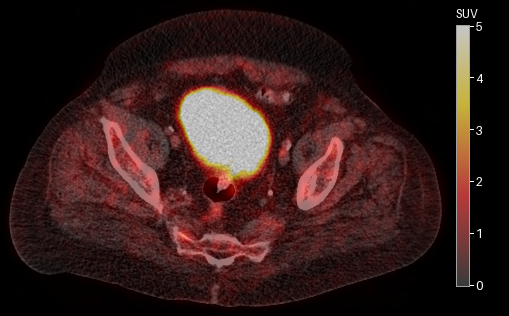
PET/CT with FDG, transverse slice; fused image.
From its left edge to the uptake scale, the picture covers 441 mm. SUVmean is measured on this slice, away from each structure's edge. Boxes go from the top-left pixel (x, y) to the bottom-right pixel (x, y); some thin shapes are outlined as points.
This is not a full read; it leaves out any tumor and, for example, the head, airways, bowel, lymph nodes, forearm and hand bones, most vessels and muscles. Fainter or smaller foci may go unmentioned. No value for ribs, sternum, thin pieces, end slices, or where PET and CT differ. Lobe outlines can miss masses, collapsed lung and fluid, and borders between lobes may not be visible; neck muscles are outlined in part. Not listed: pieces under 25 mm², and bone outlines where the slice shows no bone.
Pelvic level.
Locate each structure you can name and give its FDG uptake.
Urinary bladder, (183, 95) to (267, 177), peak above SUV 5, the top of the scale. Left iliac artery: (282, 138) to (291, 149). The right iliac artery is at (165, 126) to (172, 134). Left iliac vein at (278, 149) to (289, 165). Right iliac vein at (170, 135) to (180, 146). Left gluteus maximus, (264, 218) to (394, 272), SUVmean 0.5. The right gluteus maximus is at (53, 204) to (175, 266), SUVmean 0.5. Left gluteus medius, (313, 150) to (397, 223), SUVmean 0.6. Right gluteus medius outline (72, 133) (80, 136) (78, 160) (81, 166) (116, 195) (140, 207) (140, 214) (112, 203) (68, 203) (59, 199) (53, 180) (56, 153) (62, 138): SUVmean 0.7. Left gluteus minimus, outline (353, 144) (368, 150) (365, 165) (354, 185) (335, 202) (329, 203) (329, 196) (346, 171) (347, 156), SUVmean 0.8. Right gluteus minimus, outline (87, 124) (94, 124) (100, 130) (106, 157) (131, 187) (131, 192) (113, 186) (87, 162) (82, 139) (82, 129), SUVmean 0.8. Left iliopsoas, (293, 120) to (354, 169), SUVmean 0.6. Right iliopsoas, (105, 107) to (164, 166), SUVmean 0.7. Left ilium (296, 138) to (343, 209): SUVmean 1.3. Right ilium outline (101, 118) (118, 126) (129, 146) (154, 170) (158, 197) (163, 206) (161, 212) (142, 199) (113, 165): SUVmean 1.2. Sacrum, (173, 227) to (269, 266), SUVmean 1.2.